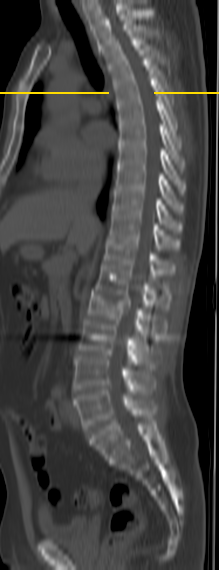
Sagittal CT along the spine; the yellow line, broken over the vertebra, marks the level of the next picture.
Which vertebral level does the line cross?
The line runs through the body of T5.
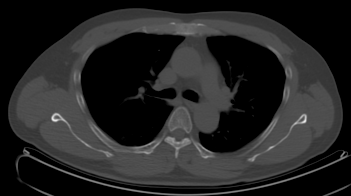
Transverse CT slice, bone window.
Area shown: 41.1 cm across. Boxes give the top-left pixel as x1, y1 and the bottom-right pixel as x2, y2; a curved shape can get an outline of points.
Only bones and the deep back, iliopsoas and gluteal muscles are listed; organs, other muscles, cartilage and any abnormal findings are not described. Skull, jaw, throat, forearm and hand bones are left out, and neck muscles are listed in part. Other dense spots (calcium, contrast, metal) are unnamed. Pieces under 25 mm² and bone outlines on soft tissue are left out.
| Structure | Location |
|---|---|
| part of T4 | x1=175 y1=150 x2=177 y2=156 |
| T5 vertebra | x1=168 y1=107 x2=191 y2=133 and x1=165 y1=137 x2=190 y2=149 |
| left 3rd rib | x1=268 y1=46 x2=281 y2=59 |
| left 4th rib | x1=285 y1=68 x2=291 y2=78 |
| left 5th rib | x1=283 y1=88 x2=288 y2=102 |
| left 6th rib | x1=250 y1=118 x2=277 y2=150 and x1=194 y1=141 x2=214 y2=157 |
| right 3rd rib | x1=82 y1=48 x2=92 y2=60 |
| right 4th rib | x1=74 y1=72 x2=79 y2=83 |
| right 5th rib | x1=77 y1=94 x2=84 y2=112 |
| right 6th rib | outline 90,124 122,148 143,146 161,139 149,153 115,150 97,136 |
| sternum | x1=172 y1=22 x2=200 y2=35 |
| left scapula | outline 302,114 306,115 306,121 304,123 294,125 288,135 279,143 259,154 252,161 248,160 282,139 288,133 292,124 |
| right scapula | outline 54,113 58,113 62,116 80,139 92,147 109,152 112,155 109,157 103,152 84,144 72,133 63,121 53,121 51,119 |
| left deep back muscles | x1=180 y1=147 x2=204 y2=167 |
| right deep back muscles | x1=151 y1=145 x2=173 y2=166 |